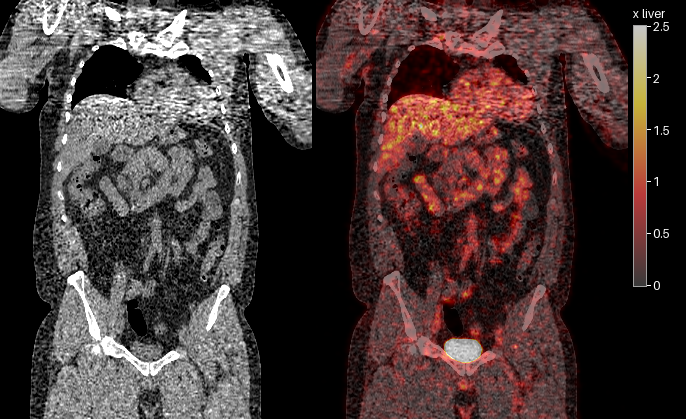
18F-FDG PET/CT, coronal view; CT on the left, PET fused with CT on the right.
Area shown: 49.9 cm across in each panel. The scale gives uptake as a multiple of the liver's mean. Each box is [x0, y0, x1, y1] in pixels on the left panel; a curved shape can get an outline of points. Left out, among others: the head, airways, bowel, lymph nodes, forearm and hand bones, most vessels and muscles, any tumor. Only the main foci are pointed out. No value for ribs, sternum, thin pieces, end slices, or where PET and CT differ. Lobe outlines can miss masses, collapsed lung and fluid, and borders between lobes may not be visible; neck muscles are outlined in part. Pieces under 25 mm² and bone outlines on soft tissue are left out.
The plane lies in the front part of the trunk.
Bladder, [130, 340, 160, 359], peak above the display maximum of 2.5 x liver. The gallbladder is at [93, 139, 111, 156], about 0.3 x liver. Liver [60, 97, 172, 182]: mean uptake on this slice 1.0 times the whole liver's mean. Middle lobe of the right lung [71, 75, 134, 106]: about 0.3 x liver. The upper lobe of the left lung is at [179, 56, 210, 84], about 0.2 x liver. The upper lobe of the right lung is at [81, 47, 141, 78], about 0.2 x liver. The pancreas is at [116, 148, 168, 201], about 0.5 x liver. The stomach with its contents is at [159, 127, 185, 146], about 0.5 x liver. Left lobe of the thyroid at [151, 10, 157, 14]. Right lobe of the thyroid at [146, 7, 150, 14]. Heart muscle [182, 85, 215, 115]: about 0.8 x liver. The right atrium is at [135, 75, 154, 103], about 0.8 x liver. The left ventricle is at [191, 91, 209, 110], about 0.9 x liver. The right ventricle is at [146, 69, 196, 118], about 0.8 x liver. Aorta, [151, 212, 160, 244], about 0.7 x liver. Left external iliac artery at [182, 324, 187, 332]. Left common iliac artery at [157, 246, 160, 257]. Right iliac artery at [143, 245, 156, 271] and [119, 306, 123, 315]. The left external iliac or femoral vein is at [178, 330, 185, 343]. Right external iliac vein: [116, 316, 123, 333]. Left gluteus medius, [220, 300, 239, 340], about 0.2 x liver. Right gluteus medius [52, 290, 75, 348]: about 0.2 x liver. Left gluteus minimus [216, 308, 227, 333]: about 0.2 x liver. Right gluteus minimus [75, 296, 85, 334]: about 0.3 x liver. The left iliopsoas muscle is at [188, 290, 217, 377], about 0.3 x liver. Right iliopsoas muscle [84, 271, 126, 336] and [80, 362, 97, 383]: about 0.2 x liver. The left pubis is at outline 171,350 175,350 179,355 163,364 152,376 150,363 166,355, about 0.6 x liver. Left iliac bone outline 222,284 226,284 229,287 228,292 218,303 215,320 209,329 206,330 214,310 216,296: about 0.3 x liver. Right iliac bone, acetabulum and pubis, outline 77,271 82,272 82,289 99,333 102,337 105,335 111,337 116,343 125,347 136,359 147,363 148,373 146,376 143,376 125,356 106,354 100,341 94,339 89,332 89,324 82,297 73,284 68,283 68,277, about 0.5 x liver. Left clavicle, [157, 10, 185, 47], about 0.5 x liver. Right clavicle, [129, 31, 143, 49] and [105, 7, 119, 21], about 0.4 x liver. Right femur: [91, 343, 100, 354]. The left humerus is at [266, 53, 291, 93], about 0.2 x liver. The right humerus is at [43, 0, 66, 34], about 0.2 x liver. Sternum: [141, 41, 168, 56]. Right ribs at [110, 38, 125, 47] and [92, 45, 97, 50] and [80, 62, 83, 66] and [71, 78, 75, 84] and [66, 95, 70, 102] and [65, 113, 68, 121] and [63, 135, 65, 143] and [57, 163, 60, 170] and [58, 192, 62, 198] and [62, 215, 64, 220]. Left ribs at [176, 42, 187, 55] and [197, 54, 201, 58] and [208, 70, 212, 75] and [216, 86, 219, 94] and [221, 104, 224, 112] and [225, 123, 229, 132] and [232, 144, 235, 151] and [236, 173, 239, 182].